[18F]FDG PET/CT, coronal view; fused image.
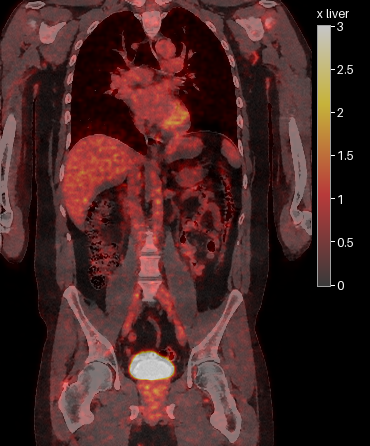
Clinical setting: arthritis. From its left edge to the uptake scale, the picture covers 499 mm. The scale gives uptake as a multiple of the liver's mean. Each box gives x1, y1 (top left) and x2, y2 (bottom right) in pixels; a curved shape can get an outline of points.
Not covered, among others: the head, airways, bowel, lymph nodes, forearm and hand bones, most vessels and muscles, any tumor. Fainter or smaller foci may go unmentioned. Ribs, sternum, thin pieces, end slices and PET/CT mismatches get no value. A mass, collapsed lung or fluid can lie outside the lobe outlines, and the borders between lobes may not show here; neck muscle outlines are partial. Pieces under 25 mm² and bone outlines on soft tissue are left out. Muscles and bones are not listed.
The plane lies in the middle of the trunk.
Structures:
Urinary bladder: x1=133 y1=360 x2=170 y2=376; peak above 3 times the liver's mean, the top of the scale
Liver: x1=61 y1=134 x2=135 y2=228 and x1=138 y1=154 x2=140 y2=168; here 1.0 times the whole liver's mean
Left lower lobe: x1=188 y1=99 x2=237 y2=144; mean uptake 0.2 times the liver's
Right lower lobe: x1=70 y1=104 x2=145 y2=153; mean uptake 0.3 times the liver's
Right middle lobe: x1=71 y1=82 x2=123 y2=111; mean uptake 0.3 times the liver's
Left upper lobe: x1=161 y1=7 x2=235 y2=108; mean uptake 0.3 times the liver's
Right upper lobe: x1=72 y1=10 x2=144 y2=89; mean uptake 0.2 times the liver's
Pancreas: x1=177 y1=166 x2=207 y2=185; mean uptake 0.7 times the liver's
Spleen: x1=221 y1=139 x2=239 y2=166; mean uptake 0.7 times the liver's
Stomach: x1=165 y1=136 x2=201 y2=161; mean uptake 0.7 times the liver's
Myocardium: x1=161 y1=106 x2=190 y2=136; mean uptake 1.0 times the liver's
Left atrium: x1=132 y1=84 x2=173 y2=124; mean uptake 0.8 times the liver's
Right atrium: x1=134 y1=116 x2=140 y2=126
Left ventricle: x1=165 y1=111 x2=178 y2=125
Aorta: x1=149 y1=149 x2=163 y2=231 and x1=158 y1=40 x2=174 y2=56; mean uptake 0.9 times the liver's
Left iliac vein: outline 160,285 165,287 168,292 171,309 184,331 184,345 180,344 176,338 174,321 171,315 158,301 157,289; mean uptake 0.9 times the liver's
Right iliac vein: x1=122 y1=287 x2=139 y2=335; mean uptake 1.0 times the liver's
Inferior vena cava: x1=127 y1=151 x2=142 y2=239 and x1=140 y1=126 x2=143 y2=131; mean uptake 0.7 times the liver's
Pulmonary artery: x1=117 y1=69 x2=151 y2=83 and x1=164 y1=60 x2=181 y2=71; mean uptake 0.9 times the liver's
Increased uptake in or close to the urinary bladder lies at x1=129 y1=351 x2=173 y2=379; peak above 3 times the liver's mean, the top of the scale. The bladder's uptake reaches beyond its CT outline.